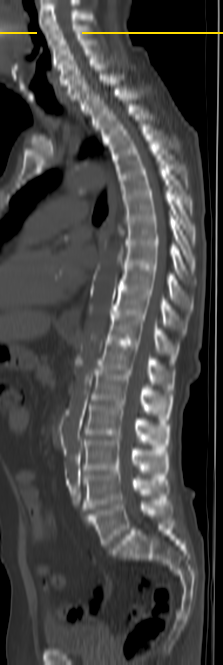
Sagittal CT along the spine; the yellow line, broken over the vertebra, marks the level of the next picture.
Level: C3.
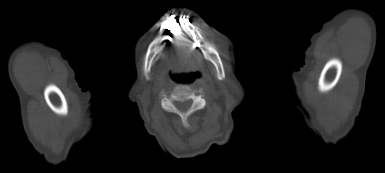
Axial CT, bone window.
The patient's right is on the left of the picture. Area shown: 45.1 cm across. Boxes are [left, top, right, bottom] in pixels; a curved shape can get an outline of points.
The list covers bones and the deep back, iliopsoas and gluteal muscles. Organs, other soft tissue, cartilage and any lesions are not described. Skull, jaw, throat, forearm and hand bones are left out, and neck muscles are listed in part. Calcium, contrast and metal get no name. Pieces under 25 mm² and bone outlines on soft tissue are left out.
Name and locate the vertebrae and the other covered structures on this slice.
C3 at [159, 86, 205, 127]. Left humerus: [318, 57, 342, 92]. Right humerus at [44, 83, 67, 115].